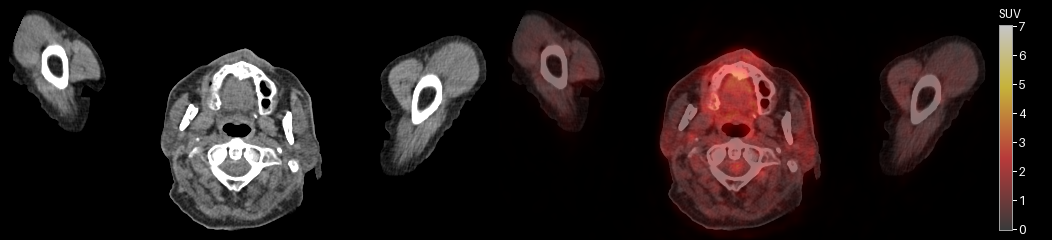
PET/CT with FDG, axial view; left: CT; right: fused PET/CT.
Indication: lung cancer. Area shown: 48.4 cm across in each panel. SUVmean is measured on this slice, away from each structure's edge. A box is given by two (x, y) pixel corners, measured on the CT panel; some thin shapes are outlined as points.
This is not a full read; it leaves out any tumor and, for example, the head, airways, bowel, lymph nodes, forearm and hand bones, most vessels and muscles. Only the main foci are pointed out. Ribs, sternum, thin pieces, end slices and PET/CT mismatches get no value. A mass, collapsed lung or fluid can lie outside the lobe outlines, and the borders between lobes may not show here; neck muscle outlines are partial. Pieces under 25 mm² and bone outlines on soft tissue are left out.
Level of the upper cervical spine.
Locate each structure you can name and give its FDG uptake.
| Structure | Location | Uptake |
|---|---|---|
| left humerus | (411, 74)-(441, 124) | SUVmean 0.5 |
| right humerus | (42, 44)-(68, 89) | SUVmean 0.5 |
| cervical vertebrae (parts of two levels) | outline (236, 138) (250, 146) (273, 150) (279, 163) (262, 166) (246, 185) (230, 189) (214, 174) (208, 150) (217, 144) (227, 144) (226, 156) (216, 164) (216, 168) (228, 177) (244, 177) (253, 166) (243, 154) (247, 151) (244, 146) (230, 145) and (230, 146)-(241, 159) and (190, 147)-(199, 156) | SUVmean 1.2 |
A focus of increased uptake lies at the level of the upper neck, over 4 cm in front of the spine, near the midline, at (224, 67)-(254, 95); peak SUV 3.3 in this picture. A focus of increased uptake lies at the level of the upper neck, right of the midline, in front of the spine, at (206, 93)-(240, 121); peak SUV 3.0 in this picture. There is a focus of increased uptake at the level of the upper neck, over 4 cm in front of the spine (peak SUV 2.9 in this picture), at (243, 56)-(254, 61). A focus of increased uptake lies at the level of the upper neck, left of the midline, in front of the spine, at (246, 100)-(259, 124); peak SUV 2.9 in this picture. Focal uptake at the level of the upper neck, over 4 cm in front of the spine, at (220, 65)-(225, 70): peak SUV 2.6 in this picture.